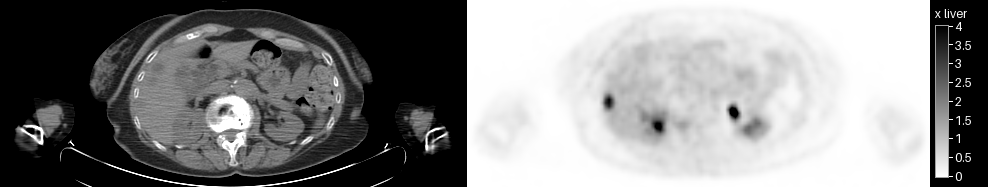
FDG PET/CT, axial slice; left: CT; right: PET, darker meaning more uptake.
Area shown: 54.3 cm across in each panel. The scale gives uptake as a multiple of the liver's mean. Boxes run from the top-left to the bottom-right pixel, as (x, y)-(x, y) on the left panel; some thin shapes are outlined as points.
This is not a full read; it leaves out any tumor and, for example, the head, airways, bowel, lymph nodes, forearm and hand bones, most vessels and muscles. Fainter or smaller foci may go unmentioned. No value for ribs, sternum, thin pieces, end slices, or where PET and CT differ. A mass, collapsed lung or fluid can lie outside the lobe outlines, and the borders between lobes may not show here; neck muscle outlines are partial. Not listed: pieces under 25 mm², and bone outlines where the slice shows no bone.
The slice passes through the abdomen.
On this slice:
- Left kidney: (264, 111)-(303, 141); mean uptake 1.7 times the liver's
- Right kidney: (173, 107)-(200, 142); mean uptake 1.9 times the liver's
- Liver: (137, 41)-(200, 143) and (213, 41)-(254, 63); mean uptake on this slice 1.0 times the whole liver's mean
- Pancreas: (208, 61)-(234, 77) and (272, 97)-(291, 109) and (236, 62)-(257, 70)
- Spleen: (315, 119)-(323, 127)
- Stomach: (260, 69)-(284, 96); mean uptake 0.9 times the liver's
- Aorta: (231, 78)-(254, 96); mean uptake 0.9 times the liver's
- Inferior vena cava: (207, 80)-(226, 93)
- Left deep back muscles: (239, 142)-(286, 167); mean uptake 0.4 times the liver's
- Right deep back muscles: (177, 146)-(228, 168); mean uptake 0.5 times the liver's
- Left psoas: (253, 114)-(258, 130)
- Right psoas: (204, 127)-(209, 135)
- Left humerus: (426, 133)-(435, 148)
- Right humerus: (24, 126)-(43, 142)
- Vertebrae (parts of two levels): (217, 96)-(248, 112) and (210, 108)-(245, 131) and (238, 132)-(245, 145) and (217, 136)-(223, 142) and (222, 139)-(241, 165)
- Right ribs: (146, 52)-(155, 62) and (138, 73)-(143, 81) and (134, 89)-(138, 97) and (135, 117)-(139, 128) and (154, 142)-(164, 150) and (174, 145)-(183, 147)
- Left ribs: (323, 53)-(332, 64) and (334, 77)-(337, 86) and (336, 94)-(340, 102) and (327, 118)-(333, 128) and (301, 137)-(312, 144)
On PET there is increased uptake at (261, 105)-(272, 120) and (277, 120)-(293, 133), in or next to the left kidney (highest among them: peak over 4 x liver, where the scale ends). On PET there is increased uptake at (184, 116)-(197, 134), in or next to the right kidney (peak over 4 x liver, where the scale ends).
There is also increased uptake at (137, 94)-(146, 109) (peak uptake 3.9 times the liver's mean).